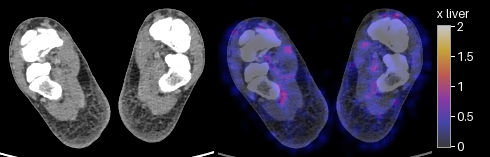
FDG PET/CT, transverse slice; left: CT; right: fused PET/CT.
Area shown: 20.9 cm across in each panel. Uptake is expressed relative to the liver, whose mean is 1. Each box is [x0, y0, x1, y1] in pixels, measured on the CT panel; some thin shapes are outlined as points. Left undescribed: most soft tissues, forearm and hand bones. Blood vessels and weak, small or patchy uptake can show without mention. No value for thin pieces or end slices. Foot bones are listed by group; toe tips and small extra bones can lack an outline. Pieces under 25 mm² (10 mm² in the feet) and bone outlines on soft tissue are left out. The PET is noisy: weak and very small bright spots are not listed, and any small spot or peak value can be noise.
Ankle or foot level.
Anatomy and uptake:
- Left tarsal bones: [149, 17, 191, 92]; mean uptake 0.1 times the liver's
- Right tarsal bones: [19, 27, 62, 99]; mean uptake 0.1 times the liver's